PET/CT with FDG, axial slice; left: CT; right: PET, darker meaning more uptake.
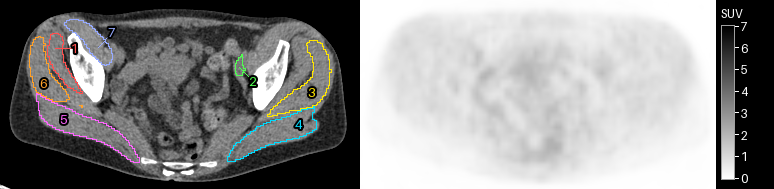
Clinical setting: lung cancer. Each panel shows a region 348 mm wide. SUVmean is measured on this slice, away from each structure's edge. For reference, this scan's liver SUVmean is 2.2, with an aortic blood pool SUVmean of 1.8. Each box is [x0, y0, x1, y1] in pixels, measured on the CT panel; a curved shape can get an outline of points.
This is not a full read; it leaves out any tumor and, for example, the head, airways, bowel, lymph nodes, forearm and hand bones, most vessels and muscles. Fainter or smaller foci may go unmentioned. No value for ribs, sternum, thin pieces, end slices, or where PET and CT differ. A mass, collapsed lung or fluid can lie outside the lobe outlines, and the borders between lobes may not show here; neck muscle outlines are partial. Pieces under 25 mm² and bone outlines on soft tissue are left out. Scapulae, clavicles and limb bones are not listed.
The slice passes through the pelvis.
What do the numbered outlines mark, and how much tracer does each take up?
1: right gluteus minimus, SUVmean 0.9
2: left iliac vein
3: left gluteus medius, SUVmean 0.9
4: left gluteus maximus, SUVmean 0.7
5: right gluteus maximus, SUVmean 0.7
6: right gluteus medius, SUVmean 0.9
7: right iliopsoas, SUVmean 0.9
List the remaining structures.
Right iliac artery: [110, 43, 115, 50]
Right iliac vein: [113, 48, 123, 65]
Left gluteus minimus: [278, 40, 306, 98]; SUVmean 0.9
Left iliopsoas: [243, 23, 291, 70]; SUVmean 0.9
Left hip bone: [253, 41, 289, 109]; SUVmean 0.9
Right hip bone: [67, 33, 103, 101]; SUVmean 1.0
Sacrum: [162, 162, 192, 175] and [141, 157, 157, 163] and [201, 162, 215, 166]